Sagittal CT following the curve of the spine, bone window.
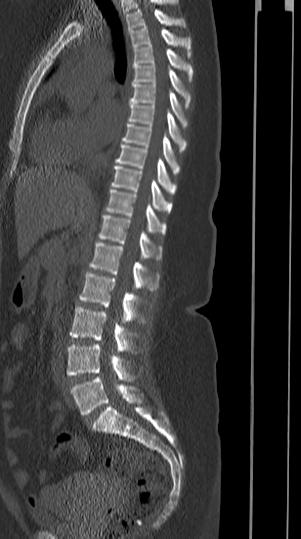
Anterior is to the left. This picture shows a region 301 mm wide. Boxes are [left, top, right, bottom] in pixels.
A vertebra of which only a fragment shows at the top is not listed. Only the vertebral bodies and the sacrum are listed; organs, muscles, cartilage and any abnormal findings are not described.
[{"structure": "T1", "location": "[122, 0, 136, 8] (only partly shown)"}, {"structure": "T2", "location": "[127, 12, 143, 26]"}, {"structure": "T3", "location": "[131, 29, 148, 46]"}, {"structure": "T4", "location": "[134, 47, 152, 62]"}, {"structure": "T5", "location": "[135, 66, 153, 81]"}, {"structure": "T6", "location": "[133, 84, 153, 102]"}, {"structure": "T7", "location": "[131, 105, 153, 123]"}, {"structure": "T8", "location": "[125, 127, 150, 144]"}, {"structure": "T9", "location": "[119, 146, 145, 166]"}, {"structure": "T10", "location": "[114, 169, 141, 189]"}, {"structure": "T11", "location": "[108, 190, 134, 214]"}, {"structure": "T12", "location": "[101, 217, 128, 240]"}, {"structure": "L1", "location": "[92, 244, 121, 271]"}, {"structure": "L2", "location": "[81, 274, 113, 303]"}, {"structure": "L3", "location": "[71, 309, 106, 337]"}, {"structure": "L4", "location": "[67, 346, 100, 374]"}, {"structure": "L5", "location": "[72, 380, 106, 412]"}, {"structure": "sacrum and coccyx", "location": "[92, 405, 183, 529]"}]